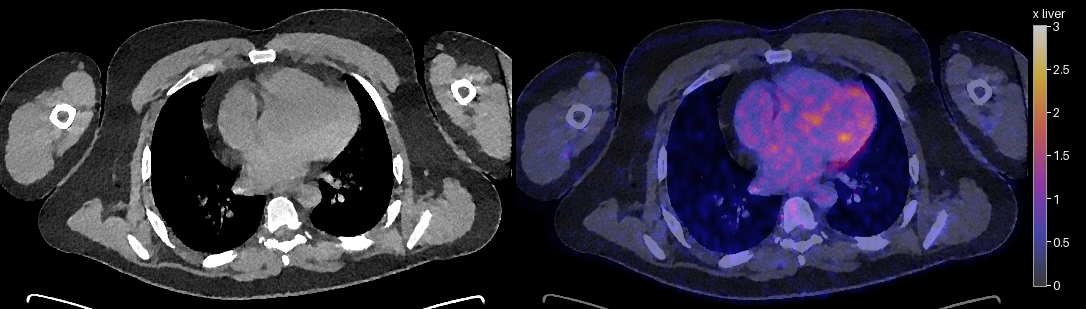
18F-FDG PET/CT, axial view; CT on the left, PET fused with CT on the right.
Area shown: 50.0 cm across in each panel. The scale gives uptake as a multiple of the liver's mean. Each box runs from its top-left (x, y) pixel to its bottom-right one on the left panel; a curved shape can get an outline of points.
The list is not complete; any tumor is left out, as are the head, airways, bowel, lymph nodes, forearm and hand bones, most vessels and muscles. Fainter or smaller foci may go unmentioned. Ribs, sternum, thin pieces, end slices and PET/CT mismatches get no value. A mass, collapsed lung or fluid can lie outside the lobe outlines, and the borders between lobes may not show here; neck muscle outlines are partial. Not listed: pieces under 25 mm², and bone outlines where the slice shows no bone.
Chest.
| Structure | Location | Uptake |
|---|---|---|
| left lower lobe | (310, 163) to (393, 236) | - |
| right lower lobe | (150, 156) to (266, 254) | - |
| right middle lobe | (150, 77) to (211, 173) | - |
| left upper lobe | (338, 74) to (392, 168) | mean uptake 0.3 times the liver's |
| myocardium | outline (324, 89) (345, 89) (351, 93) (359, 109) (359, 125) (344, 151) (333, 159) (317, 160) (312, 155) (330, 149) (348, 126) (345, 103) (332, 97) (321, 103) (307, 119) (292, 120) (288, 115) (314, 93) | mean uptake 1.3 times the liver's |
| left atrium | (246, 140) to (311, 185) | mean uptake 0.9 times the liver's |
| right atrium | (218, 89) to (257, 154) | mean uptake 0.9 times the liver's |
| left ventricle | (281, 98) to (347, 154) | mean uptake 1.1 times the liver's |
| right ventricle | (258, 69) to (325, 114) | mean uptake 0.8 times the liver's |
| aorta | (298, 185) to (321, 208) | mean uptake 0.8 times the liver's |
| left deep back muscles | (291, 244) to (334, 263) | mean uptake 0.2 times the liver's |
| right deep back muscles | (237, 249) to (280, 271) | mean uptake 0.3 times the liver's |
| left humerus | (451, 79) to (476, 104) | mean uptake 0.3 times the liver's |
| right humerus | (49, 103) to (74, 127) | mean uptake 0.2 times the liver's |
| left scapula | outline (427, 211) (429, 211) (430, 217) (426, 228) (418, 241) (412, 247) (408, 247) (408, 240) | - |
| right scapula | (130, 238) to (146, 257) | - |
| sternum | (249, 49) to (275, 63) | - |
| vertebrae (parts of two levels) | (267, 199) to (300, 231) and (265, 237) to (304, 253) and (282, 257) to (287, 265) | mean uptake 0.7 times the liver's |
| right ribs | (167, 70) to (196, 94) and (141, 146) to (150, 180) and outline (147, 210) (150, 210) (162, 221) (166, 237) (174, 248) (167, 245) (155, 231) (151, 220) (147, 216) and (203, 250) to (239, 266) | - |
| left ribs | outline (354, 73) (367, 81) (376, 90) (388, 119) (381, 116) (368, 90) (354, 76) and (394, 155) to (402, 183) and (385, 201) to (399, 226) and (335, 237) to (370, 249) | - |